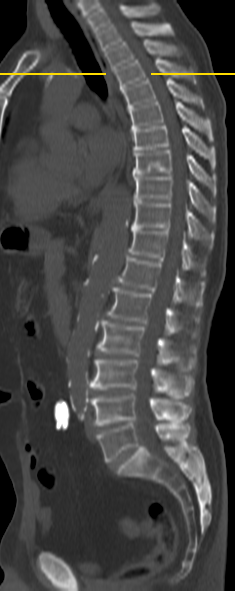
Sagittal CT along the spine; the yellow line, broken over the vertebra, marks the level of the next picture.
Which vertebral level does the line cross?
The line runs through the body of T4.
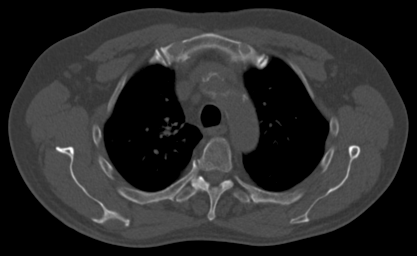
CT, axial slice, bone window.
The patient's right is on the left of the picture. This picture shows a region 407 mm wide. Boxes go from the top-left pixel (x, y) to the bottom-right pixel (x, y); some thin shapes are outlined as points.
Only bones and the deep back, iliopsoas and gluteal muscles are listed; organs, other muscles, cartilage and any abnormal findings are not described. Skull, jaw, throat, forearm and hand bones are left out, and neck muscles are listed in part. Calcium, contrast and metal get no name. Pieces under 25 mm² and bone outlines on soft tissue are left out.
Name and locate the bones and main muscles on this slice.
Structures:
T4 vertebra: (198, 138) to (231, 171) and outline (231, 181) (233, 185) (219, 195) (214, 206) (214, 217) (209, 219) (211, 198) (205, 189) (198, 188) (198, 184) (220, 187)
Part of T5: (177, 177) to (208, 200) and (234, 192) to (248, 202) and (221, 180) to (230, 185)
Left 1st rib: (251, 47) to (267, 68)
Left 2nd rib: (291, 64) to (313, 99)
Left 3rd rib: (329, 118) to (337, 136)
Left 4th rib: (322, 149) to (333, 172)
Left 5th rib: outline (234, 175) (245, 184) (272, 194) (302, 194) (290, 203) (254, 201)
Right 1st rib: (149, 47) to (165, 65)
Right 2nd rib: (108, 78) to (125, 111)
Right 3rd rib: (92, 126) to (100, 146)
Right 4th rib: (98, 157) to (113, 179)
Right 5th rib: outline (194, 166) (197, 169) (193, 178) (172, 199) (138, 203) (118, 191) (125, 187) (146, 194) (160, 192) (186, 176)
Sternum: (181, 32) to (240, 59)
Left scapula: outline (351, 145) (358, 146) (360, 152) (352, 161) (345, 181) (315, 202) (308, 213) (307, 221) (291, 222) (291, 219) (304, 213) (316, 199) (343, 179) (349, 161) (348, 147)
Right scapula: outline (58, 146) (73, 148) (72, 170) (78, 182) (107, 208) (127, 218) (127, 225) (118, 219) (104, 222) (93, 220) (102, 215) (102, 209) (74, 181) (69, 169) (70, 159) (56, 150)
Left deep back muscles: (218, 195) to (248, 217)
Right deep back muscles: (175, 194) to (207, 217)